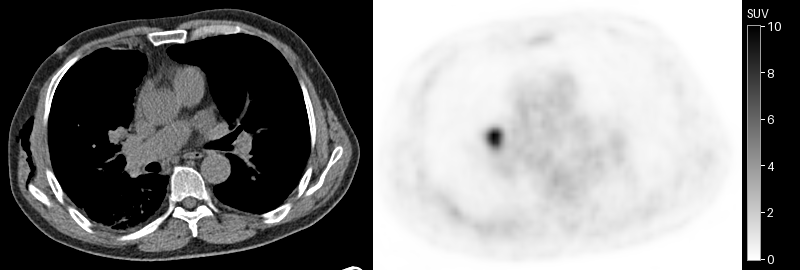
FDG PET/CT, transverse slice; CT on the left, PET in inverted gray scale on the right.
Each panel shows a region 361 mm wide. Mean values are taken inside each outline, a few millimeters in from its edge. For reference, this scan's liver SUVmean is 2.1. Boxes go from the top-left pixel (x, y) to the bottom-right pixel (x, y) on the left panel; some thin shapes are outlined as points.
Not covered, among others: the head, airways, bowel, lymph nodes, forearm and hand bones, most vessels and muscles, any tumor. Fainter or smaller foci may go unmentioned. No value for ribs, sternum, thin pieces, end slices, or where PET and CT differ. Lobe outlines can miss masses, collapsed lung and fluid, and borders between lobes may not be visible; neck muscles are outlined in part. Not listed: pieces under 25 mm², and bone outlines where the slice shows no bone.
The slice passes through the chest.
| Structure | Location | Uptake |
|---|---|---|
| left lower lobe | (214, 145) to (308, 213) | SUVmean 0.8, well below the liver |
| right lower lobe | (83, 173) to (166, 224) | SUVmean 0.8, well below the liver |
| right middle lobe | (49, 59) to (133, 184) | SUVmean 0.5, well below the liver |
| left upper lobe | (167, 34) to (310, 152) | SUVmean 0.4, well below the liver |
| right upper lobe | (84, 50) to (146, 93) and outline (52, 157) (81, 183) (103, 183) (102, 186) (81, 204) (64, 189) (53, 170) | SUVmean 0.5, well below the liver |
| aorta | (143, 90) to (179, 122) and (200, 153) to (229, 184) | SUVmean 1.9, similar to the liver |
| pulmonary artery | (129, 120) to (188, 166) and (240, 136) to (251, 155) | SUVmean 2.0, similar to the liver |
| main pulmonary artery | (172, 67) to (203, 107) | SUVmean 1.9, similar to the liver |
| left deep back muscles | (200, 219) to (239, 238) | SUVmean 1.0 |
| right deep back muscles | (152, 220) to (188, 243) | SUVmean 1.0 |
| left scapula | (306, 147) to (342, 194) | - |
| right scapula | (29, 186) to (50, 205) | - |
| sternum | (149, 30) to (186, 45) | - |
| vertebrae (parts of two levels) | (172, 168) to (205, 201) and (174, 208) to (213, 223) and (189, 224) to (196, 235) | SUVmean 2.3 |
| right ribs | outline (72, 59) (76, 59) (60, 77) (56, 89) (52, 93) (48, 116) (44, 122) (47, 91) (50, 83) (53, 77) and (47, 171) to (62, 203) and (70, 210) to (91, 232) and (123, 217) to (163, 238) | - |
| left ribs | (303, 87) to (314, 146) and (298, 170) to (310, 196) and (263, 205) to (288, 223) | - |
Focal uptake in the chest, right of the midline, next to the right middle lobe, at (111, 127) to (131, 152): peak SUV 9.9 in this picture.